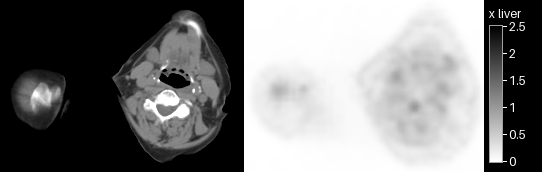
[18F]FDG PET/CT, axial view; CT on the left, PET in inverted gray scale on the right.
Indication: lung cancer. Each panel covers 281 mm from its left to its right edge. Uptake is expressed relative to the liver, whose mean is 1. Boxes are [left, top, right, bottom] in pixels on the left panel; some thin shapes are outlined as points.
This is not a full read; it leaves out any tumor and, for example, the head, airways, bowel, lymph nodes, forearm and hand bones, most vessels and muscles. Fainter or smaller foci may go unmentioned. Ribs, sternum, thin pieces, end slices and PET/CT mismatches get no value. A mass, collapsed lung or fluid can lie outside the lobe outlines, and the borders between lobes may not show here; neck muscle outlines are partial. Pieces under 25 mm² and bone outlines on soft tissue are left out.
Level of the middle cervical spine.
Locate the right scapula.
At [33, 92, 49, 102].
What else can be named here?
Cervical vertebrae (parts of two levels): [158, 90, 178, 105] and outline 147,99 152,102 158,100 159,102 155,105 155,108 163,117 172,114 181,106 186,107 187,113 183,116 173,115 161,120 152,109 145,109 144,103